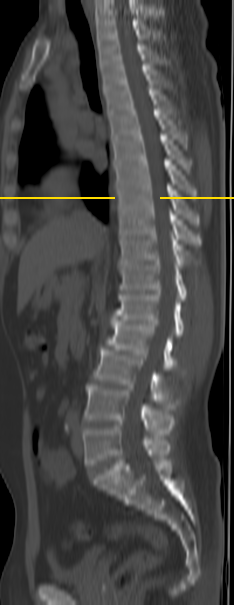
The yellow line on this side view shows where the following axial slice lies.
Level: T9.
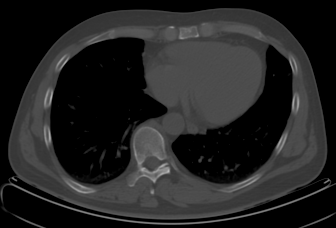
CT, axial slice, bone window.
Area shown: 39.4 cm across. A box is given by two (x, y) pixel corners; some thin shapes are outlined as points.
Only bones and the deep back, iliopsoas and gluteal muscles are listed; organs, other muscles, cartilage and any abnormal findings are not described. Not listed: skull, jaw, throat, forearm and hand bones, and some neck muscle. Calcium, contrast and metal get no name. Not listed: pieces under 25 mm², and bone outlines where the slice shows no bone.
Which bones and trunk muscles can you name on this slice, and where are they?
Anatomy:
- T9: (128, 127)-(169, 186)
- Left rib 5: (257, 33)-(264, 40)
- Left rib 6: (289, 56)-(297, 74)
- Left rib 7: (292, 93)-(298, 114)
- Left rib 8: (275, 133)-(287, 154)
- Left rib 9: (219, 174)-(260, 191)
- Right rib 5: (87, 33)-(109, 44)
- Right rib 6: (55, 55)-(68, 71)
- Right rib 7: (44, 88)-(52, 108)
- Right rib 8: (44, 126)-(50, 148)
- Right rib 9: (65, 180)-(95, 192)
- Sternum: (178, 26)-(198, 38)
- Left paraspinal muscles: (157, 178)-(205, 202)
- Right paraspinal muscles: (111, 179)-(148, 201)